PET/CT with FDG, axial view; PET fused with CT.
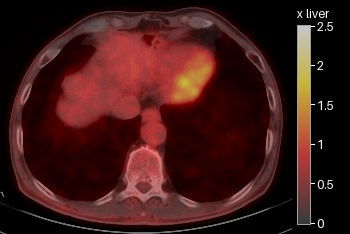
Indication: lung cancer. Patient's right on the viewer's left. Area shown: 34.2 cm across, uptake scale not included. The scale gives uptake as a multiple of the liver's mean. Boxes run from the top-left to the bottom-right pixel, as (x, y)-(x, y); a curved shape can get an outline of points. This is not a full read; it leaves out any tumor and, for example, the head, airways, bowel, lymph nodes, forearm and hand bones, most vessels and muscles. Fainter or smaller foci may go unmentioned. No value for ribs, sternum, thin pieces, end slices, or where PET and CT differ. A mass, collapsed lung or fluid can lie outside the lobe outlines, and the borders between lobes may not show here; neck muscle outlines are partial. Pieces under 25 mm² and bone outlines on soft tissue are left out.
Lower chest and upper abdomen.
| Structure | Location | Uptake |
|---|---|---|
| liver | (103, 36)-(155, 82) and (69, 77)-(118, 115) | - |
| left lower lobe | (161, 61)-(268, 200) | mean uptake 0.2 times the liver's |
| right lower lobe | (21, 36)-(140, 200) | mean uptake 0.3 times the liver's |
| left upper lobe | (216, 38)-(248, 71) | - |
| stomach | (141, 34)-(161, 53) | - |
| myocardium | (162, 47)-(213, 104) | - |
| left ventricle | (194, 54)-(205, 72) | - |
| right ventricle | (153, 47)-(188, 79) | - |
| aorta | (141, 122)-(166, 145) | mean uptake 0.8 times the liver's |
| inferior vena cava | (112, 96)-(138, 118) | mean uptake 0.7 times the liver's |
| left deep back muscles | (147, 200)-(192, 218) | mean uptake 0.3 times the liver's |
| right deep back muscles | (97, 199)-(139, 216) | mean uptake 0.3 times the liver's |
| vertebra | (117, 147)-(166, 201) | mean uptake 0.7 times the liver's |
| right ribs | (39, 54)-(48, 66) and (21, 84)-(31, 103) and (17, 127)-(22, 151) and (34, 179)-(56, 200) and (96, 192)-(111, 204) | - |
| left ribs | (247, 52)-(263, 70) and (267, 88)-(274, 109) and (266, 130)-(272, 153) and (229, 183)-(251, 203) and (179, 196)-(197, 206) | - |